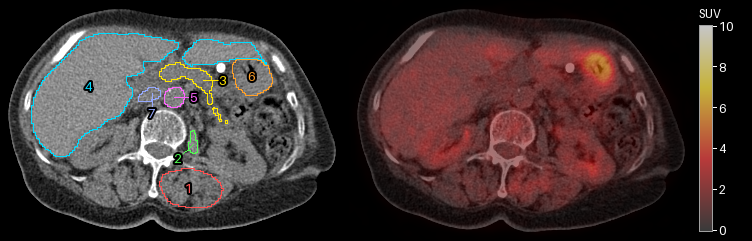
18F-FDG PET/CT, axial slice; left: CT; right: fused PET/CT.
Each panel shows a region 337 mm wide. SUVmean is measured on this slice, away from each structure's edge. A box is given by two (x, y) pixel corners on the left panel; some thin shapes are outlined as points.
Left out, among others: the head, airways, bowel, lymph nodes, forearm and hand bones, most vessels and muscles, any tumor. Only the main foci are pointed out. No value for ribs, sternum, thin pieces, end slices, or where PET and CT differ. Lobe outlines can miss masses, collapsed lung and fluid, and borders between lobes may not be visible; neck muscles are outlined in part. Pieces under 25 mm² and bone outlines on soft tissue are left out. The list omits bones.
Abdomen.
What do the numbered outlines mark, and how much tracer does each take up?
1: left paraspinal muscles, mean SUV 1.7
2: left psoas muscle
3: pancreas, mean SUV 1.8
4: liver, mean SUV 1.8
5: aorta, mean SUV 1.5
6: stomach with its contents, mean SUV 3.9; within 1 cm of its outline or inside it: SUV up to 5.9 here
7: IVC, mean SUV 1.4
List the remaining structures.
Left kidney: (207, 127)-(266, 183); mean SUV 2.2
Right kidney: (71, 128)-(109, 169); mean SUV 2.1
Right paraspinal muscles: (85, 164)-(147, 204); mean SUV 1.1
Right psoas muscle: (124, 120)-(137, 146)